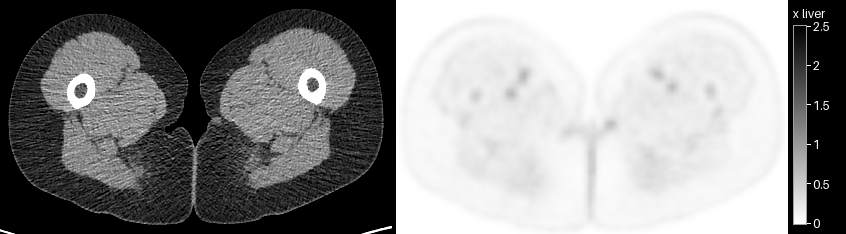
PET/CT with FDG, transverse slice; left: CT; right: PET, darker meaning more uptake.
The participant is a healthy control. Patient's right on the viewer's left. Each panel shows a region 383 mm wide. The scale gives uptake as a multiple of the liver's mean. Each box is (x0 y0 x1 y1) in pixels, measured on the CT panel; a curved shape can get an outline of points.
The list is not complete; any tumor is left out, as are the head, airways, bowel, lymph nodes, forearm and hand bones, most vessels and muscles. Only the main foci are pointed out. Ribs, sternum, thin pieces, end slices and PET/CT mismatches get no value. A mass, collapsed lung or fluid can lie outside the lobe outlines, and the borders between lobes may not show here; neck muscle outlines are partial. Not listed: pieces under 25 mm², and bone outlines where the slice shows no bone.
Upper thighs.
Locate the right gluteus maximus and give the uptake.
At (64 125 134 186); mean uptake 0.2 times the liver's.
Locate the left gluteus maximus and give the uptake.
At (252 121 328 186); mean uptake 0.2 times the liver's.
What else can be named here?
Left femur: (298 67 325 104); mean uptake 0.2 times the liver's
Right femur: (67 72 95 108); mean uptake 0.2 times the liver's